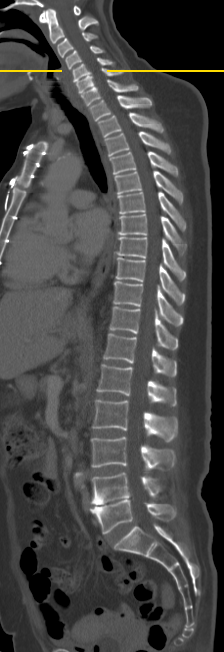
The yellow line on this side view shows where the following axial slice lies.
The line runs through the body of C5.
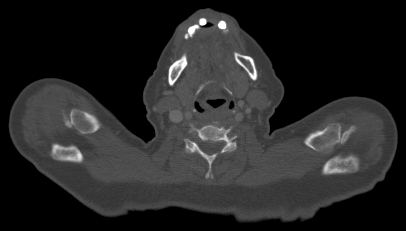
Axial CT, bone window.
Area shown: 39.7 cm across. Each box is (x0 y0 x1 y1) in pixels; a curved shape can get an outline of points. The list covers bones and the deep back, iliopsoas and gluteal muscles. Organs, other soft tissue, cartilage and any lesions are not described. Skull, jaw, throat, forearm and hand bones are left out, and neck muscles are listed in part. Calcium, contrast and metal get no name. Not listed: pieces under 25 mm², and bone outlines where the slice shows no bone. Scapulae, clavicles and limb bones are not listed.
| Structure | Location |
|---|---|
| C5 vertebra | (189 123 236 152) |
| part of C6 | (185 139 215 167) |
| left deep back muscles (part) | (216 156 239 178) |
| right deep back muscles (part) | (172 156 199 178) |